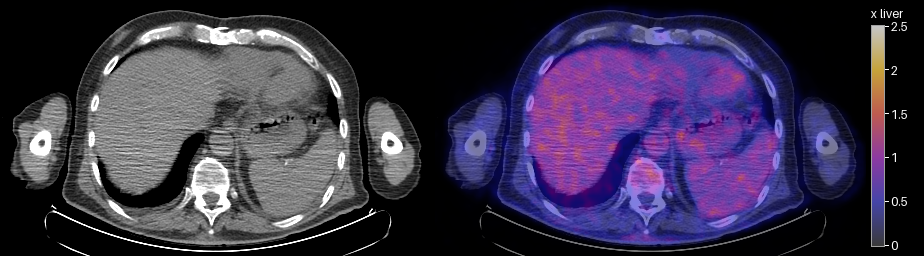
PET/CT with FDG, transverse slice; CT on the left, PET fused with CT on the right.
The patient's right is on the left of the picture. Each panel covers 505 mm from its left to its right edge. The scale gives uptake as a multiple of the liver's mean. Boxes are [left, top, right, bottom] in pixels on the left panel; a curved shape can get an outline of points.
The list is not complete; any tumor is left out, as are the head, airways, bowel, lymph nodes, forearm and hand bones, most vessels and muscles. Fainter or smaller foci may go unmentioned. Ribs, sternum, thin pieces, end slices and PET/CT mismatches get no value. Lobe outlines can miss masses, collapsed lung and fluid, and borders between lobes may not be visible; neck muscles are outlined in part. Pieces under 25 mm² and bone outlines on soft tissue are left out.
Level of the lung bases and upper abdomen.
[{"structure": "liver", "location": "[94, 48, 219, 193]", "uptake": "here 1.0 times the whole liver's mean"}, {"structure": "lower lobe of the right lung", "location": "outline 200,134 203,138 194,150 186,166 181,161 187,154 188,145 193,141 194,137 and [105, 186, 113, 197]"}, {"structure": "upper lobe of the left lung", "location": "[329, 96, 338, 116]"}, {"structure": "spleen", "location": "[249, 130, 335, 216]", "uptake": "about 0.8 x liver"}, {"structure": "stomach with its contents", "location": "[241, 110, 306, 157]", "uptake": "about 0.9 x liver"}, {"structure": "heart muscle", "location": "[261, 59, 312, 107]", "uptake": "about 0.8 x liver"}, {"structure": "left ventricle", "location": "[277, 70, 303, 93]", "uptake": "about 0.9 x liver"}, {"structure": "right ventricle", "location": "[229, 49, 289, 91]", "uptake": "about 0.6 x liver"}, {"structure": "aorta", "location": "[208, 130, 233, 155]", "uptake": "about 0.9 x liver"}, {"structure": "IVC", "location": "[186, 110, 212, 132]"}, {"structure": "left paraspinal muscles", "location": "[216, 213, 264, 232]", "uptake": "about 0.3 x liver"}, {"structure": "right paraspinal muscles", "location": "[159, 211, 206, 231]", "uptake": "about 0.5 x liver"}, {"structure": "left humerus", "location": "[381, 132, 401, 153]", "uptake": "about 0.3 x liver"}, {"structure": "right humerus", "location": "[30, 130, 51, 155]", "uptake": "about 0.2 x liver"}, {"structure": "sternum", "location": "[210, 29, 240, 44]"}, {"structure": "vertebrae (parts of two levels)", "location": "[191, 158, 228, 205] and [197, 206, 228, 223]", "uptake": "about 1.1 x liver"}, {"structure": "right ribs", "location": "[104, 56, 117, 75] and [92, 95, 97, 111] and [89, 132, 93, 146] and [92, 163, 100, 184] and [178, 188, 192, 207] and [108, 201, 130, 218]"}, {"structure": "left ribs", "location": "[302, 52, 317, 68] and [328, 75, 340, 98] and [340, 120, 346, 137] and [338, 153, 343, 168] and [321, 186, 333, 206] and [230, 188, 235, 197] and [274, 215, 302, 226]"}]